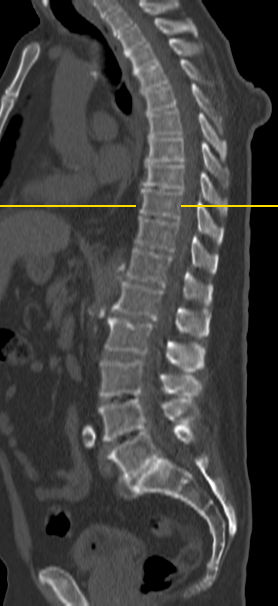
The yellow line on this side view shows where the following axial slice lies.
The line crosses the T10 vertebral body.
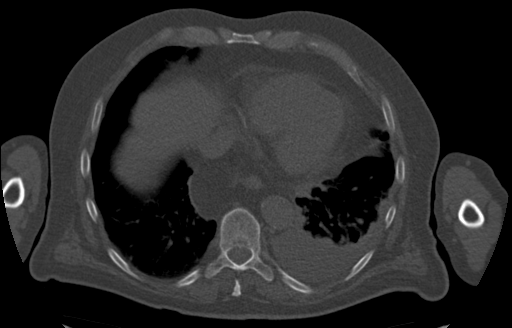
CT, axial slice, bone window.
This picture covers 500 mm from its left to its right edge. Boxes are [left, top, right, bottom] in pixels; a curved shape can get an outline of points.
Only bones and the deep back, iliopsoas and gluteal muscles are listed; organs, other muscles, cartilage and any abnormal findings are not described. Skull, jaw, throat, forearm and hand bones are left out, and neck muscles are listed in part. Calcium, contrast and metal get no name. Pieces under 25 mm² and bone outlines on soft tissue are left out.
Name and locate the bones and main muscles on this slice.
The part of T9 is at [232, 279, 240, 295]. The T10 vertebra is at [206, 208, 273, 279]. The left 5th rib is at [348, 67, 361, 84]. Left 6th rib: [382, 99, 393, 131]. Left 7th rib at [395, 158, 404, 183]. The left 8th rib is at [385, 205, 394, 226]. Left 9th rib: [346, 252, 372, 278]. Left 10th rib: [277, 267, 311, 292]. The right 6th rib is at [92, 100, 101, 132]. Right 7th rib: [81, 151, 90, 176]. Right 8th rib: [87, 199, 97, 221]. The right 9th rib is at [109, 250, 137, 277]. The right 10th rib is at [177, 271, 199, 285]. Sternum at [226, 33, 259, 43]. The left humerus is at [458, 198, 484, 228]. The right humerus is at [3, 176, 24, 208]. The left deep back muscles are at [243, 273, 287, 299]. Right deep back muscles: [191, 271, 231, 298].